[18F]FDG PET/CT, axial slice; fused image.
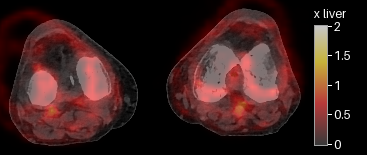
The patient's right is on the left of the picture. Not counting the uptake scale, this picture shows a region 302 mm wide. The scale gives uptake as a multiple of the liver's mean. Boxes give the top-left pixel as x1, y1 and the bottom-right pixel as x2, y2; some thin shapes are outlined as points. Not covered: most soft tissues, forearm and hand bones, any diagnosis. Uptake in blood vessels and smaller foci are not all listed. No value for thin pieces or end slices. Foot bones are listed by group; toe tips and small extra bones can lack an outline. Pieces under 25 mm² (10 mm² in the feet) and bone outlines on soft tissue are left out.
At or near the knees.
Structures:
- Left femur: x1=194 y1=41 x2=279 y2=102; about 0.3 x liver
- Right femur: x1=72 y1=53 x2=111 y2=100 and x1=28 y1=66 x2=61 y2=108; about 0.4 x liver
Focal uptake in the right knee region, next to the right femur, at x1=48 y1=106 x2=56 y2=115: up to 1.0 x liver. Blood vessels and other physiologic uptake can look like this, as can disease.